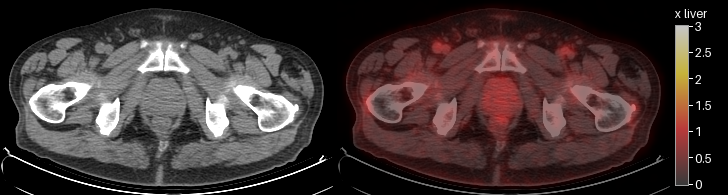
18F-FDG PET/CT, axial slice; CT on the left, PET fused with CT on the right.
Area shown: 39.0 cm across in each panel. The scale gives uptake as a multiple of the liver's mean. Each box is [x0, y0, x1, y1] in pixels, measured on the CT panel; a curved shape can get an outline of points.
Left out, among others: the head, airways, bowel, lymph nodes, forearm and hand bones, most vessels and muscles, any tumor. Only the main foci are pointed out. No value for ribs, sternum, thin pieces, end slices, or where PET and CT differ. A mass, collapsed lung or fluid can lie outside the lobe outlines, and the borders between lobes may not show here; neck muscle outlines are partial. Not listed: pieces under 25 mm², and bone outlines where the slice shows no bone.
Pelvic level.
Structures:
- Left femoral artery: [229, 49, 234, 55]
- Right femoral artery: [95, 43, 103, 52]
- Right femoral vein: [105, 45, 112, 51]
- Left gluteus maximus: [174, 132, 292, 169]; mean uptake 0.2 times the liver's
- Right gluteus maximus: [28, 122, 144, 167]; mean uptake 0.3 times the liver's
- Left iliopsoas: [244, 57, 269, 87]; mean uptake 0.4 times the liver's
- Right iliopsoas: [60, 52, 85, 74]; mean uptake 0.4 times the liver's
- Left ischium: [206, 98, 228, 136]; mean uptake 0.4 times the liver's
- Left pubic bone: [165, 45, 188, 72]; mean uptake 0.5 times the liver's
- Right ischium: [96, 99, 118, 135]; mean uptake 0.5 times the liver's
- Right pubic bone: [138, 43, 163, 72] and [142, 42, 147, 46]; mean uptake 0.5 times the liver's
- Left femur: [232, 84, 296, 131]; mean uptake 0.2 times the liver's
- Right femur: [30, 81, 91, 122]; mean uptake 0.3 times the liver's